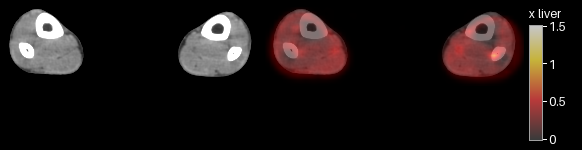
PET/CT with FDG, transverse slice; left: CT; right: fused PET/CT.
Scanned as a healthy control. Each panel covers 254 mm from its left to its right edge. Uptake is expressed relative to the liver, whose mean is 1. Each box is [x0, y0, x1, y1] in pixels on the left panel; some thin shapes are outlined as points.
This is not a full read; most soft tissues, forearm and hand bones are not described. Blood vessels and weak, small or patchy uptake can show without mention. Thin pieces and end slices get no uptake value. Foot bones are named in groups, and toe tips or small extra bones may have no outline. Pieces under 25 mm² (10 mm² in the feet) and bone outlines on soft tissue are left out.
The slice passes through the lower legs.
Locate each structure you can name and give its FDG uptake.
[{"structure": "left fibula", "location": "[227, 46, 240, 60]"}, {"structure": "right fibula", "location": "[19, 42, 33, 58]"}, {"structure": "left tibia", "location": "[202, 15, 230, 40]", "uptake": "mean uptake 0.2 times the liver's"}, {"structure": "right tibia", "location": "[35, 13, 62, 39]", "uptake": "mean uptake 0.1 times the liver's"}]